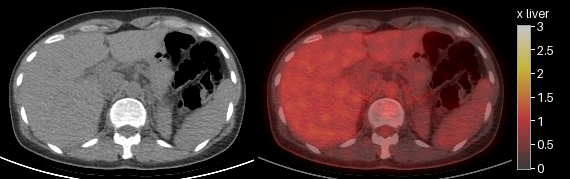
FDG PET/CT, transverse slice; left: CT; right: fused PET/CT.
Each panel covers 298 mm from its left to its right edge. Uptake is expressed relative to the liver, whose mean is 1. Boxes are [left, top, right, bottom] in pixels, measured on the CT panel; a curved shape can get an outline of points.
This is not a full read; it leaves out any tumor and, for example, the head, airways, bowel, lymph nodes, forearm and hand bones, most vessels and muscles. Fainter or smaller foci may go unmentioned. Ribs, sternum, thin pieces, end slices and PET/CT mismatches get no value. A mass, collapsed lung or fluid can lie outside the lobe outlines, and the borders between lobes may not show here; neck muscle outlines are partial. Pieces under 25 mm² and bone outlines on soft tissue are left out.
Abdominal level.
| Structure | Location | Uptake |
|---|---|---|
| right adrenal gland | [104, 94, 111, 105] | - |
| liver | [22, 29, 167, 146] | here 1.0 times the whole liver's mean |
| pancreas | [149, 65, 172, 93] and [159, 106, 170, 118] | mean uptake 0.7 times the liver's |
| spleen | [174, 79, 230, 147] | mean uptake 0.7 times the liver's |
| stomach | [150, 47, 170, 68] and [185, 34, 193, 41] | mean uptake 0.6 times the liver's |
| aorta | [124, 80, 141, 96] | mean uptake 1.0 times the liver's |
| inferior vena cava | [100, 73, 121, 93] | mean uptake 0.8 times the liver's |
| portal and splenic vein | [95, 64, 108, 73] | - |
| left deep back muscles | [133, 141, 180, 161] | mean uptake 0.3 times the liver's |
| right deep back muscles | [80, 141, 121, 158] | mean uptake 0.4 times the liver's |
| vertebrae (parts of two levels) | [111, 98, 145, 126] and [136, 134, 139, 140] and [116, 137, 137, 157] | - |
| right ribs | [46, 35, 62, 42] and [27, 52, 35, 60] and [17, 74, 21, 84] and [21, 107, 26, 122] and [83, 139, 97, 146] and [48, 144, 61, 152] | - |
| left ribs | [201, 28, 209, 35] and [221, 47, 227, 57] and [231, 72, 235, 81] and [227, 103, 232, 119] and [195, 140, 207, 150] and [157, 140, 170, 147] | - |